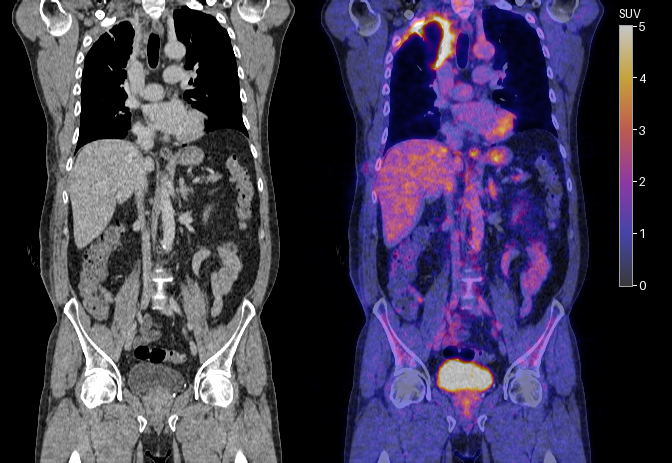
FDG PET/CT, coronal slice; left: CT; right: fused PET/CT.
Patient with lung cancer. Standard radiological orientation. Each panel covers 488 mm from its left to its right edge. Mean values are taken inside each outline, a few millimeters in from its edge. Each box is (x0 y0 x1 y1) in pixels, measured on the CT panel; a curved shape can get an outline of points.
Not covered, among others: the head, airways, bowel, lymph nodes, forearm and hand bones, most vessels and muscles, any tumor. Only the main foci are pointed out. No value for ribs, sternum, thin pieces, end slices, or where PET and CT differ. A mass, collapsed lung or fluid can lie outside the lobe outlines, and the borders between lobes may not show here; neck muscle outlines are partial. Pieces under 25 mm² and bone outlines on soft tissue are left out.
The plane lies in the middle of the trunk.
Left adrenal: (179 178 192 201). The bladder is at (129 358 182 389), peak above the display maximum of SUV 5. Liver, (70 139 140 248) and (146 157 153 173), mean SUV 2.3. Lower lobe of the left lung (206 118 247 136): mean SUV 0.3, well below the liver. Lower lobe of the right lung at outline 108,129 126,129 126,134 123,138 98,138 97,140 87,141 75,151 77,144 81,144 90,137. Middle lobe of the right lung (77 103 129 143): mean SUV 0.6, well below the liver. The upper lobe of the left lung is at (173 7 241 125), mean SUV 0.4, well below the liver. Upper lobe of the right lung, (81 34 126 117), mean SUV 0.4, well below the liver. Pancreas (200 174 220 183): mean SUV 1.8, below the liver. The stomach with its contents is at (176 146 204 166), mean SUV 2.7; in or next to it: SUV up to 4.8 here. Heart muscle, (175 109 205 141), mean SUV 2.5, similar to the liver. Left atrium (144 101 186 134): mean SUV 1.6, below the liver. The right atrium is at (134 120 153 136), mean SUV 1.1, below the liver. The left ventricle is at (177 114 194 134), mean SUV 2.5, similar to the liver. Aorta (159 178 174 252) and (163 43 185 57): mean SUV 1.9, below the liver. Left common iliac artery at (169 296 178 312). The left iliac artery is at (187 322 191 329). Right iliac artery at (127 321 136 336) and (137 311 140 316). Left common iliac vein at (162 304 171 314). The left iliac vein is at (190 341 197 355). Right common iliac vein at (141 289 151 306). Right iliac vein: (124 334 133 350). The IVC is at (134 156 151 286) and (137 135 153 153), mean SUV 1.8, below the liver. Portal or splenic vein: (192 176 199 183). The pulmonary artery is at (141 84 162 100) and (163 67 183 83), mean SUV 1.6, below the liver. The left gluteus medius is at (247 319 262 380), mean SUV 1.0. Right gluteus medius (51 319 70 383): mean SUV 1.0. Left gluteus minimus, (235 332 249 385), mean SUV 1.0. Right gluteus minimus, (69 324 82 385), mean SUV 0.9. Left iliopsoas muscle, (184 285 241 361) and (224 411 233 425) and (235 396 238 402), mean SUV 1.0. Right iliopsoas muscle, outline 132,277 136,279 136,308 134,309 130,327 119,350 115,357 109,357 85,331 79,311 82,309 86,318 92,324 110,328 114,318 118,294 128,279 and (85 412 94 423), mean SUV 1.0. The left iliac bone and acetabulum are at outline 245,300 248,300 253,306 253,316 244,326 239,336 228,367 229,376 225,378 213,376 209,380 199,383 197,386 197,398 195,398 193,386 195,385 195,375 198,369 213,354 219,351 236,331 242,316 242,304, mean SUV 1.2. Left ischiopubic ramus, (168 414 177 430), mean SUV 1.0. Right iliac bone and acetabulum, outline 71,298 74,298 76,302 78,320 84,333 101,351 105,352 119,373 120,398 117,396 116,389 115,393 115,388 110,381 105,378 88,378 85,374 85,369 87,368 85,354 73,322 64,312 64,307, mean SUV 1.2. The right ischiopubic ramus is at (137 416 145 432). The left clavicle is at (207 0 215 5). Right clavicle at (95 9 103 18). Left femur (199 375 232 406) and (234 450 246 462): mean SUV 0.5. The right femur is at (81 373 115 408) and (68 450 80 462), mean SUV 0.6. Left humerus, (237 0 268 21), mean SUV 0.4. Right humerus, (40 0 70 35), mean SUV 0.4. Left scapula: (224 0 230 5). Vertebrae (parts of three levels) (142 0 164 12) and (151 13 160 16) and (155 279 166 280) and (157 294 162 297): mean SUV 2.4. The right ribs are at (101 19 114 25) and (83 37 90 46) and (76 52 82 63) and (75 69 81 78) and (73 84 79 95) and (74 103 79 115) and (73 129 77 143) and (66 159 70 170) and (62 191 66 201). Left ribs at (187 0 202 8) and (217 15 225 23) and (228 28 234 38) and (233 47 239 57) and (238 67 242 78) and (240 90 245 102) and (242 116 248 128) and (251 146 256 156) and (259 178 261 190).
Increased uptake in the chest, right of the midline, next to the upper lobe of the right lung covers (88 13 145 68) (peak above the display maximum of SUV 5).